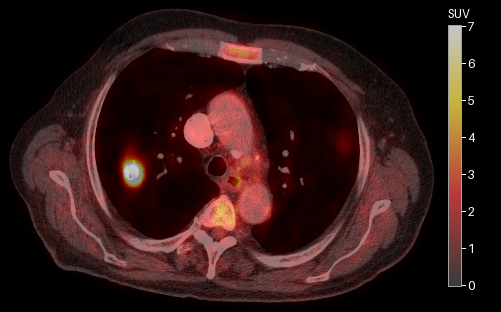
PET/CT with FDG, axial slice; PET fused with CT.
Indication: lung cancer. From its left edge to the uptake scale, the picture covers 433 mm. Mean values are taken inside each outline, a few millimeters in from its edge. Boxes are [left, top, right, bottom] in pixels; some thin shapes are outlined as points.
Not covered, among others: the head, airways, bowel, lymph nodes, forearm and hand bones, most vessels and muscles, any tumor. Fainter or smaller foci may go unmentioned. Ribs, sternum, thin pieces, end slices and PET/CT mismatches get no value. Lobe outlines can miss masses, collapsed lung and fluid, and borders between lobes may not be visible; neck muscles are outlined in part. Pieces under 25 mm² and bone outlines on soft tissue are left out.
Thoracic level.
Anatomy and uptake:
Left lower lobe: [252, 212, 324, 251]; SUVmean about 0.5
Right lower lobe: [135, 208, 199, 238]
Left upper lobe: [246, 68, 358, 227]; SUVmean about 0.5
Right upper lobe: [95, 49, 242, 225]; SUVmean about 0.5
Aorta: [209, 94, 251, 156] and [239, 183, 270, 224]; SUVmean about 1.9
Left deep back muscles: [219, 251, 253, 278]; SUVmean about 0.9
Right deep back muscles: [174, 248, 207, 273]; SUVmean about 1.0
Left scapula: outline 380,200 388,200 389,205 372,218 369,231 359,248 337,262 326,279 309,281 309,277 325,273 337,260 359,244 368,228 372,207
Right scapula: outline 54,170 62,172 68,179 78,220 100,240 107,253 123,263 105,260 99,243 75,220 71,212 69,193 50,176 50,172
Sternum: [219, 42, 261, 63]
Vertebrae (parts of two levels): [200, 195, 234, 230] and [197, 231, 210, 238] and outline 197,236 217,243 234,239 234,244 219,254 211,278 206,276 209,268 208,251 and [177, 243, 190, 251]; SUVmean about 3.2
Right ribs: outline 112,75 113,81 97,115 93,143 97,179 109,216 92,187 86,143 98,95 and outline 196,221 199,221 197,229 168,251 145,250 128,239 169,239 186,231
Left ribs: [300, 63, 316, 70] and [359, 119, 368, 191] and outline 332,232 335,235 316,255 298,264 266,264 249,249 268,257 290,256 307,251 327,239
A focus of increased uptake lies in the right lung field, in or next to the right upper lobe, at [122, 158, 144, 186]; peak over SUV 7, where the scale ends.